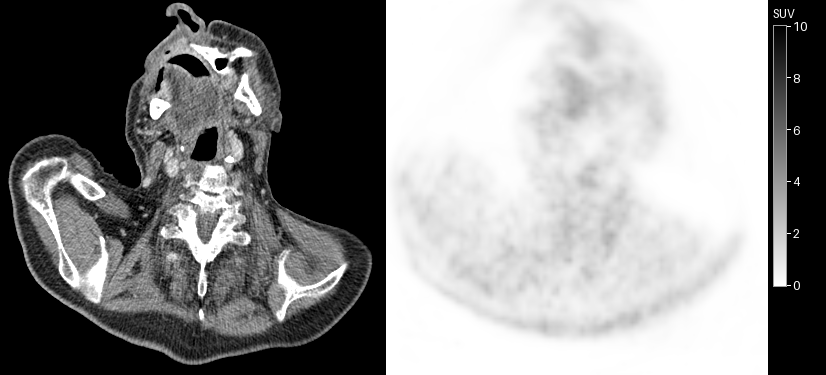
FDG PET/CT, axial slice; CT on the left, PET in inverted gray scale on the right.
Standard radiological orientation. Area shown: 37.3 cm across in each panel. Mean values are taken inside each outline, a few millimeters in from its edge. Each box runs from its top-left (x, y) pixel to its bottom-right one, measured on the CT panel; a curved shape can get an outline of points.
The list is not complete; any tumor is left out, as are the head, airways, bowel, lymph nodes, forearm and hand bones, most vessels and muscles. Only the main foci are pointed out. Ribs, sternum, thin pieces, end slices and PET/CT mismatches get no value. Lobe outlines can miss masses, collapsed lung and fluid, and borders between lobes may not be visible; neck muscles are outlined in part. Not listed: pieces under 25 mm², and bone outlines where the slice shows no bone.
Level of the lower cervical spine.
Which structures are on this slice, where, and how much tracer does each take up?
[{"structure": "left deep back muscles (part)", "location": "(208, 254) to (241, 313)", "uptake": "SUVmean about 1.0"}, {"structure": "right deep back muscles (part)", "location": "(161, 243) to (195, 310)", "uptake": "SUVmean about 0.9"}, {"structure": "right clavicle", "location": "(65, 172) to (104, 199)", "uptake": "SUVmean about 0.9"}, {"structure": "left scapula", "location": "outline (281, 261) (285, 274) (302, 287) (315, 284) (344, 268) (329, 289) (317, 296) (290, 302) (282, 315) (280, 311) (286, 297) (278, 283)", "uptake": "SUVmean about 1.3"}, {"structure": "right scapula", "location": "outline (52, 159) (63, 160) (68, 171) (65, 179) (59, 180) (51, 192) (59, 235) (69, 258) (83, 277) (101, 257) (99, 236) (104, 240) (108, 263) (97, 299) (94, 299) (92, 286) (86, 283) (72, 285) (61, 274) (55, 237) (28, 198) (28, 173) (39, 163)", "uptake": "SUVmean about 0.9"}, {"structure": "vertebrae (parts of six levels)", "location": "(210, 166) to (220, 171) and (198, 173) to (240, 194) and (187, 192) to (240, 211) and (170, 203) to (195, 231) and (214, 209) to (244, 233) and outline (170, 224) (181, 232) (195, 232) (204, 244) (210, 242) (213, 234) (226, 234) (230, 229) (244, 232) (249, 239) (246, 243) (228, 240) (204, 265) (194, 257) (186, 239) (164, 236) (162, 231) and (198, 264) to (206, 297)", "uptake": "SUVmean about 1.7"}]